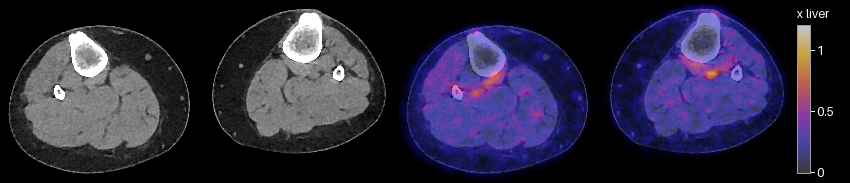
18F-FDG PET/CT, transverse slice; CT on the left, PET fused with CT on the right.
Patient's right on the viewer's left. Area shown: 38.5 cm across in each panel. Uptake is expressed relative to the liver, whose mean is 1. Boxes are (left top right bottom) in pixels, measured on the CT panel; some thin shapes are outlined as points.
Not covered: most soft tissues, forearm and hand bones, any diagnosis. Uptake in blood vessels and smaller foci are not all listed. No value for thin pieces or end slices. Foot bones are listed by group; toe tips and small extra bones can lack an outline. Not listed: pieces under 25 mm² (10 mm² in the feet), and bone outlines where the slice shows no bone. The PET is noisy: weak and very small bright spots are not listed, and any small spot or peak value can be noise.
The slice passes through the lower legs.
On this slice:
Left fibula: (333 65 344 81)
Right fibula: (54 85 63 99)
Left tibia: (283 13 323 64); mean uptake 0.1 times the liver's
Right tibia: (69 31 106 78); mean uptake 0.1 times the liver's